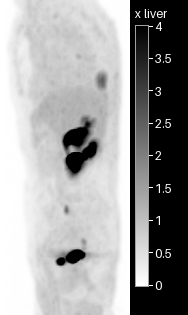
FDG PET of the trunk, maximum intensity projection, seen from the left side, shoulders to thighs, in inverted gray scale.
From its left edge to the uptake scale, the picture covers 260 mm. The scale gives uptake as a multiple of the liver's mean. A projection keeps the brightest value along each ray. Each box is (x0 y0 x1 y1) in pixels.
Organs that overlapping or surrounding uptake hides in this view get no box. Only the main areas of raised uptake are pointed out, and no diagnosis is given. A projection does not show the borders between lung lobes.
Liver, (29 83 109 160), projected value about 1.1 x the liver's mean. Urinary bladder, (49 249 86 268), peak above 4 times the liver's mean, the top of the scale. The kidney region is at (65 114 103 185), peak above 4 times the liver's mean, the top of the scale.
There is a focus of increased uptake at the level of the chest (peak uptake 2.5 times the liver's mean), at (94 72 106 90).